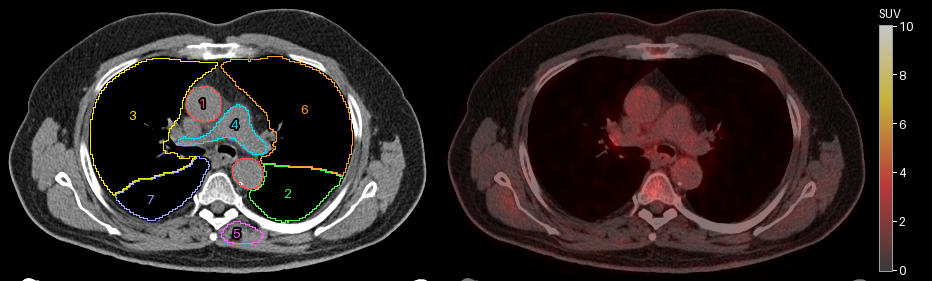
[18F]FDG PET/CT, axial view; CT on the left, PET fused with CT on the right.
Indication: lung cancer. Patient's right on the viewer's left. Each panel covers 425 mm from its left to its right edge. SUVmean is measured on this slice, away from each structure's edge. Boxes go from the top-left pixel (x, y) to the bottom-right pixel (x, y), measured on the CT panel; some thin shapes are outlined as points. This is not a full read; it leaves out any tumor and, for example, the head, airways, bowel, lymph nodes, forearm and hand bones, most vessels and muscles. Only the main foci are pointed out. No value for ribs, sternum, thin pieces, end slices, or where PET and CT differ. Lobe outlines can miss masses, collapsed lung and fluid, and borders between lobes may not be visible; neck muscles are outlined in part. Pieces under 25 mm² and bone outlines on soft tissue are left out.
Thoracic level.
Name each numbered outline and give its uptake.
1: aorta, SUVmean about 1.8
2: left lower lobe, SUVmean about 0.5
3: right upper lobe, SUVmean about 0.4
4: pulmonary artery, SUVmean about 1.6
5: left deep back muscles, SUVmean about 0.7
6: left upper lobe, SUVmean about 0.4
7: right lower lobe, SUVmean about 0.5
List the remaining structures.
Right deep back muscles: (172, 219) to (209, 243); SUVmean about 0.7
Left scapula: outline (370, 182) (374, 182) (376, 185) (376, 190) (372, 196) (363, 198) (345, 217) (315, 234) (318, 228) (342, 217) (359, 199)
Right scapula: outline (60, 172) (65, 173) (69, 178) (81, 205) (98, 220) (114, 228) (117, 232) (111, 233) (78, 205) (74, 192) (56, 180) (56, 176)
Sternum: (202, 43) to (235, 58)
Vertebrae (parts of three levels): (200, 173) to (237, 203) and (226, 209) to (234, 214) and (200, 212) to (237, 228) and (210, 233) to (215, 238); SUVmean about 2.5
Right ribs: (95, 59) to (135, 91) and outline (83, 146) (85, 146) (89, 165) (97, 181) (100, 194) (109, 209) (99, 200) (90, 186) (81, 158) (81, 147) and (192, 197) to (200, 212)
Left ribs: (290, 55) to (325, 72) and (349, 96) to (360, 138) and outline (343, 190) (336, 206) (322, 220) (297, 232) (263, 227) (235, 204) (239, 197) (243, 205) (257, 216) (295, 226) (317, 218)